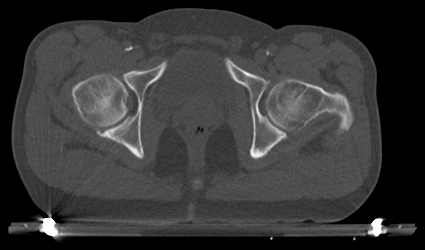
CT, axial slice, bone window.
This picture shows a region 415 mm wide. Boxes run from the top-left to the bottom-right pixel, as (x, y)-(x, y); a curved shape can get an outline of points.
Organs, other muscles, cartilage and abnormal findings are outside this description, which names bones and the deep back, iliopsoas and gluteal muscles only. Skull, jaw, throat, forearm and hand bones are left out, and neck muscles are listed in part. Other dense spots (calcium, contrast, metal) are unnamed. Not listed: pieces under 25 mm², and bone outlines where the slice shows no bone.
Pelvis.
[{"structure": "left acetabulum, superior pubic ramus and ischium", "location": "outline (223, 58) (267, 79) (268, 86) (259, 99) (259, 109) (268, 118) (284, 125) (287, 131) (284, 140) (256, 160) (249, 153) (254, 130) (249, 91) (229, 75)"}, {"structure": "right pelvic bone around the acetabulum", "location": "outline (165, 59) (167, 66) (162, 74) (144, 91) (139, 122) (144, 155) (137, 158) (122, 144) (100, 137) (97, 128) (124, 118) (137, 101) (134, 91) (122, 80) (123, 73) (148, 70)"}, {"structure": "coccyx or lowest sacrum", "location": "(194, 181)-(201, 187)"}, {"structure": "left femur", "location": "(266, 78)-(353, 133)"}, {"structure": "right femur", "location": "(71, 73)-(128, 127)"}, {"structure": "left gluteus maximus", "location": "(213, 136)-(366, 199)"}, {"structure": "right gluteus maximus", "location": "(27, 120)-(175, 199)"}, {"structure": "right gluteus medius", "location": "(34, 60)-(61, 138)"}, {"structure": "right gluteus minimus", "location": "outline (54, 86) (61, 105) (78, 122) (81, 130) (65, 124) (54, 113) (50, 99) (50, 92)"}, {"structure": "left iliopsoas muscle", "location": "(274, 45)-(320, 79)"}, {"structure": "right iliopsoas muscle", "location": "(88, 37)-(124, 65)"}]